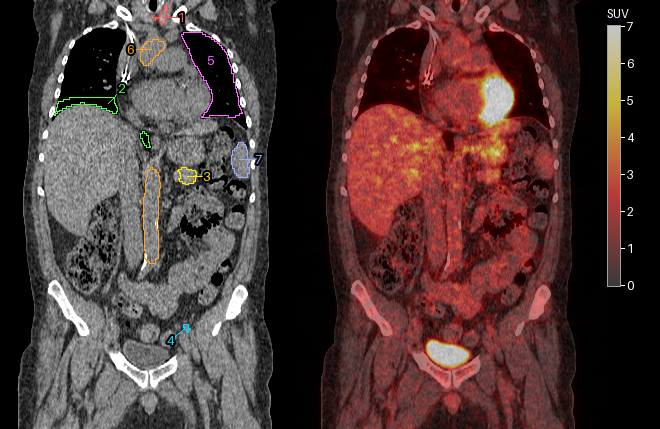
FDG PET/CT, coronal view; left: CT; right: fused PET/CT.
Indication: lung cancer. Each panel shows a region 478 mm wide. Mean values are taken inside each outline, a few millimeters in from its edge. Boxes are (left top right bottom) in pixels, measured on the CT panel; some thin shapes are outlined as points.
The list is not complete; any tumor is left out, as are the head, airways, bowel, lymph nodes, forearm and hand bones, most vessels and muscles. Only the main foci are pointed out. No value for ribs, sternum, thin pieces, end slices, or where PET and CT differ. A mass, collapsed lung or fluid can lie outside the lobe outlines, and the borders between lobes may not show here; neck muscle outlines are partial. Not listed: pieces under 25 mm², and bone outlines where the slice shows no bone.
The plane lies in the middle of the trunk.
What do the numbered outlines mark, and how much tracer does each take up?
1: left lobe of the thyroid
2: lower lobe of the right lung, mean SUV 0.8, well below the liver
3: pancreas, mean SUV 3.0, above the liver
4: left external iliac artery
5: upper lobe of the left lung, mean SUV 0.6, well below the liver
6: aorta, mean SUV 2.0, below the liver
7: spleen, mean SUV 1.7, below the liver
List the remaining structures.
Bladder: (123 339 167 368); peak above the display maximum of SUV 7
Liver: (44 105 125 235) and (189 122 217 132); mean SUV 2.6
Lower lobe of the left lung: (234 114 246 128)
Middle lobe of the right lung: (59 71 114 100); mean SUV 0.7, well below the liver
Upper lobe of the right lung: (63 28 125 78); mean SUV 0.6, well below the liver
Stomach with its contents: (166 135 203 166); mean SUV 3.6, above the liver
Right lobe of the thyroid: (139 7 152 21); mean SUV 1.3, below the liver
Heart muscle: (176 82 208 123); above the display maximum of SUV 7
Left atrium: (132 81 181 119); mean SUV 2.0, below the liver
Right atrium: (129 109 137 115)
Left ventricle: (176 88 192 117); above the display maximum of SUV 7
Right common iliac artery: (137 262 150 278)
Right external iliac artery: (110 315 114 323)
Left external iliac or femoral vein: (179 330 189 351); mean SUV 1.3, below the liver
Right external iliac vein: (110 322 118 340); mean SUV 1.5, below the liver
IVC: (118 126 141 258) and (128 112 141 128); mean SUV 2.0, below the liver
Portal or splenic vein: (173 170 179 179)
Pulmonary artery: (153 49 184 70); mean SUV 1.9, below the liver
Right gluteus minimus: (51 303 64 327)
Left iliopsoas muscle: (189 296 230 379); mean SUV 1.0
Right iliopsoas muscle: (69 294 106 351) and (70 360 91 391); mean SUV 1.1
Left iliac bone: outline 237,285 243,285 247,295 241,303 237,314 231,319 223,319 216,334 212,334 215,324 226,316 230,308 232,292; mean SUV 1.9
Left pubis: (149 356 176 387); mean SUV 1.9
Right iliac bone: outline 52,279 56,279 76,316 80,317 86,324 88,334 85,336 79,334 76,324 63,314 59,303 48,293 48,283; mean SUV 1.8
Right pubis: outline 106,348 109,352 120,352 131,365 140,371 145,371 147,373 145,387 140,387 123,370 117,368 110,359; mean SUV 1.9
Left clavicle: (172 6 186 21); mean SUV 1.4
Right clavicle: (117 6 130 20); mean SUV 1.5
Right ribs: (103 21 116 27) and (83 28 90 35) and (69 39 74 48) and (62 56 66 65) and (58 73 62 81) and (55 88 59 98) and (49 107 54 117) and (43 129 47 138) and (39 154 43 160) and (37 185 43 194)
Left ribs: (187 24 200 31) and (212 34 219 42) and (227 49 231 57) and (232 64 236 72) and (236 79 239 87) and (239 97 244 106) and (246 116 250 126) and (250 139 253 147) and (250 159 254 168) and (250 193 253 201)